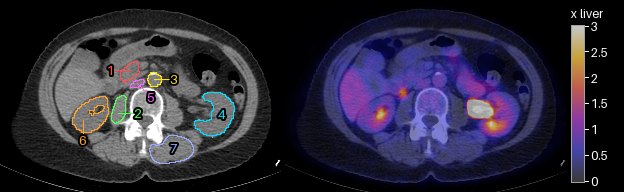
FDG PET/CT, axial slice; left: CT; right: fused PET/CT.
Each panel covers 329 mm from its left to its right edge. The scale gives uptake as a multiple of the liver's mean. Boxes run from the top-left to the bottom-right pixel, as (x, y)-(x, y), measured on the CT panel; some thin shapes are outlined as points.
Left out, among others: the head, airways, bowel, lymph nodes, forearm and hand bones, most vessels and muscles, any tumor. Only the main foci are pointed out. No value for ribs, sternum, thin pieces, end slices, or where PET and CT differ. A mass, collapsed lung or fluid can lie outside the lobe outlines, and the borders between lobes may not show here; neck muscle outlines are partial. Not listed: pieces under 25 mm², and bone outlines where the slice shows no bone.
Abdominal level.
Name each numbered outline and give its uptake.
1: pancreas, mean uptake 0.6 times the liver's
2: right psoas, mean uptake 0.4 times the liver's
3: aorta
4: left kidney, mean uptake 1.3 times the liver's
5: inferior vena cava
6: right kidney, mean uptake 1.1 times the liver's
7: left deep back muscles, mean uptake 0.3 times the liver's
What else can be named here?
Gallbladder: (70, 51)-(99, 70); mean uptake 0.6 times the liver's
Liver: (54, 63)-(101, 120); mean uptake on this slice 0.9 times the whole liver's mean
Stomach: (116, 34)-(175, 64); mean uptake 0.4 times the liver's
Right deep back muscles: (95, 135)-(137, 164); mean uptake 0.3 times the liver's
Left psoas: (165, 96)-(181, 126); mean uptake 0.2 times the liver's
Vertebrae (parts of two levels): (123, 88)-(164, 142) and (129, 129)-(140, 141) and (147, 130)-(158, 142) and (143, 140)-(144, 153); mean uptake 0.7 times the liver's
Increased uptake in or close to the left kidney lies at (182, 99)-(208, 118) and (202, 120)-(215, 129); brightest of these: peak above 3 times the liver's mean, the top of the scale. On PET there is increased uptake at (91, 109)-(99, 118), in or next to the right kidney (peak uptake 2.9 times the liver's mean).
Further areas of uptake in the abdomen or pelvis: (116, 90)-(120, 94); peak uptake 2.5 times the liver's mean.